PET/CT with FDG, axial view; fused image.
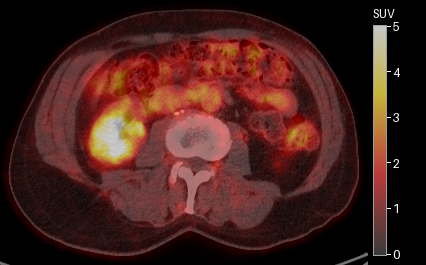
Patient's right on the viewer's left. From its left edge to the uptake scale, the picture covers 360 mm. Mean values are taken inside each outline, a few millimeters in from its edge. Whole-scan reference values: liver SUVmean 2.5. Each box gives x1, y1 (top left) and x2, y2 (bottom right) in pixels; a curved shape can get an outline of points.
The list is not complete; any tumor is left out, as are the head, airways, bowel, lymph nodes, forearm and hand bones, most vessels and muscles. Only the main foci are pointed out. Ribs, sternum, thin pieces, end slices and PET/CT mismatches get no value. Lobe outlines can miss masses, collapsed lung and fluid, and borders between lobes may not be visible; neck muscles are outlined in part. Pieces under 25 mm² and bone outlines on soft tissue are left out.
Abdominal level.
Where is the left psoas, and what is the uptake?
At x1=227 y1=127 x2=248 y2=175; SUVmean about 0.5.
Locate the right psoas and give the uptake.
At x1=137 y1=123 x2=163 y2=165; SUVmean about 0.7.
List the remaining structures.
Right kidney: x1=89 y1=97 x2=146 y2=163; SUVmean about 4.0, above the liver
Inferior vena cava: x1=163 y1=98 x2=186 y2=111
Right deep back muscles: x1=114 y1=177 x2=183 y2=223; SUVmean about 0.7
Aorta: x1=201 y1=94 x2=222 y2=111; SUVmean about 2.3, similar to the liver
Liver: x1=95 y1=75 x2=105 y2=97
Left deep back muscles: x1=198 y1=183 x2=266 y2=225; SUVmean about 0.8
Vertebrae (parts of two levels): x1=167 y1=115 x2=229 y2=160 and x1=170 y1=164 x2=178 y2=181 and outline 181,167 187,169 193,177 201,171 209,173 208,179 200,182 194,191 191,213 186,212 188,185 178,174; SUVmean about 1.1
Increased uptake in or close to the right kidney lies at x1=94 y1=114 x2=130 y2=158 and x1=137 y1=125 x2=140 y2=132; highest among them: peak over SUV 5, where the scale ends.